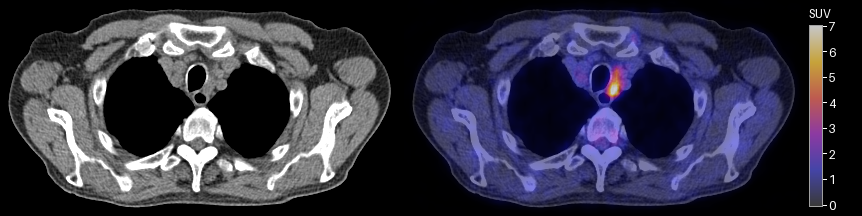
18F-FDG PET/CT, transverse slice; CT on the left, PET fused with CT on the right.
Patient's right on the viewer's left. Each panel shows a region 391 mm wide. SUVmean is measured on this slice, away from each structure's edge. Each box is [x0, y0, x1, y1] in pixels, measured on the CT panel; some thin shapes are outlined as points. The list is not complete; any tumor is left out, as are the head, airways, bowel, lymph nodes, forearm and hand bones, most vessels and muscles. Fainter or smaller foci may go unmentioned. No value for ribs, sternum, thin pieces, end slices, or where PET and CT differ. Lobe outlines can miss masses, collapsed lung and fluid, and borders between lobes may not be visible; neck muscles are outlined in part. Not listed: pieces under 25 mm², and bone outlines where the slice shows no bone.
Chest.
[{"structure": "left upper lobe", "location": "[208, 65, 288, 157]", "uptake": "SUVmean 0.4"}, {"structure": "right upper lobe", "location": "[105, 56, 192, 154]", "uptake": "SUVmean 0.3"}, {"structure": "right thyroid lobe", "location": "[188, 55, 194, 59]"}, {"structure": "left deep back muscles", "location": "[202, 164, 232, 184]", "uptake": "SUVmean 0.7"}, {"structure": "right deep back muscles", "location": "[162, 162, 191, 184]", "uptake": "SUVmean 0.9"}, {"structure": "left clavicle", "location": "[213, 40, 234, 56]", "uptake": "SUVmean 0.9"}, {"structure": "right clavicle", "location": "[162, 38, 183, 54]", "uptake": "SUVmean 0.9"}, {"structure": "left scapula", "location": "outline 342,99 348,102 351,111 334,128 335,146 329,159 333,175 321,180 323,159 314,153 290,164 270,188 268,180 272,175 280,172 299,153 310,151 318,142 327,109 334,101", "uptake": "SUVmean 1.1"}, {"structure": "right scapula", "location": "outline 50,108 69,113 74,139 85,155 101,158 118,176 128,174 131,183 127,189 120,189 110,170 96,160 80,164 81,185 68,181 67,177 75,171 75,160 64,128 48,115", "uptake": "SUVmean 1.0"}, {"structure": "sternum", "location": "[168, 23, 226, 47]"}, {"structure": "vertebrae (parts of three levels)", "location": "[193, 108, 214, 118] and [184, 114, 215, 141] and [178, 145, 191, 150] and [202, 147, 214, 150] and outline 215,148 217,154 205,161 201,167 198,190 193,189 192,165 178,150 192,150 198,155 201,151 212,151 and [161, 156, 178, 169] and [219, 161, 231, 169]", "uptake": "SUVmean 1.6"}, {"structure": "right ribs", "location": "[127, 33, 154, 59] and [95, 81, 106, 104] and [99, 131, 114, 152] and outline 170,146 172,147 168,155 157,166 132,170 124,167 125,164 154,155"}, {"structure": "left ribs", "location": "outline 252,48 257,48 264,61 270,61 272,66 277,69 277,74 264,66 250,63 247,53 and [290, 93, 301, 117] and [217, 128, 221, 135] and [272, 145, 288, 160] and [234, 160, 251, 169]"}]
Focal uptake in the chest, near the midline, next to the left upper lobe, at [202, 67, 218, 97]: peak above SUV 7, the top of the scale.